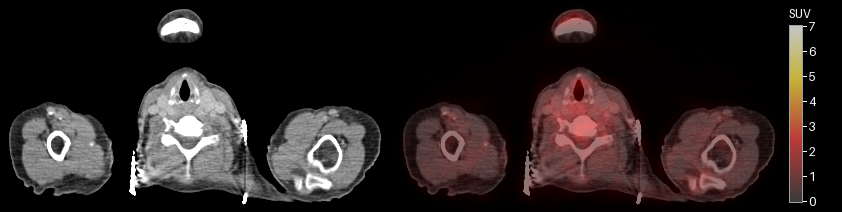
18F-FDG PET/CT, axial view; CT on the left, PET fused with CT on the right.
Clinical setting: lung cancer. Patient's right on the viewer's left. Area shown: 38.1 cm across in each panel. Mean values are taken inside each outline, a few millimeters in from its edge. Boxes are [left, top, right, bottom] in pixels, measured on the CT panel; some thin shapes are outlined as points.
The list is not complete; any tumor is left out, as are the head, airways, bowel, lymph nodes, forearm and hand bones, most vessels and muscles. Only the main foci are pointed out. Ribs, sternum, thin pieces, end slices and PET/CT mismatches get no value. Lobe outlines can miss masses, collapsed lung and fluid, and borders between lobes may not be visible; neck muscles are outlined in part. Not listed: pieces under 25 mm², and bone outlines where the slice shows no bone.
Level of the lower cervical spine.
Left thyroid lobe, [197, 92, 214, 114], SUVmean about 1.1. The right thyroid lobe is at [158, 96, 172, 113]. Left deep back muscles (part), [194, 152, 216, 174], SUVmean about 0.9. Right deep back muscles (part) [159, 151, 179, 171]: SUVmean about 0.9. The left humerus is at [308, 135, 341, 173], SUVmean about 0.6. Right humerus, [47, 130, 69, 160], SUVmean about 0.7. Left scapula at [306, 173, 330, 187]. The cervical vertebrae (parts of two levels) are at [163, 117, 202, 134] and outline 163,135 170,135 178,141 179,146 185,151 190,151 202,138 211,135 218,135 218,140 205,143 188,159 176,143 162,142, SUVmean about 2.0.